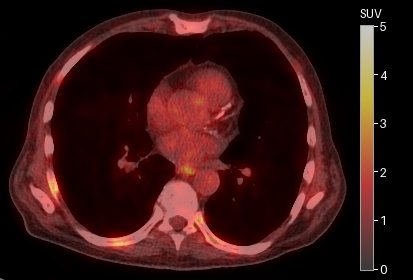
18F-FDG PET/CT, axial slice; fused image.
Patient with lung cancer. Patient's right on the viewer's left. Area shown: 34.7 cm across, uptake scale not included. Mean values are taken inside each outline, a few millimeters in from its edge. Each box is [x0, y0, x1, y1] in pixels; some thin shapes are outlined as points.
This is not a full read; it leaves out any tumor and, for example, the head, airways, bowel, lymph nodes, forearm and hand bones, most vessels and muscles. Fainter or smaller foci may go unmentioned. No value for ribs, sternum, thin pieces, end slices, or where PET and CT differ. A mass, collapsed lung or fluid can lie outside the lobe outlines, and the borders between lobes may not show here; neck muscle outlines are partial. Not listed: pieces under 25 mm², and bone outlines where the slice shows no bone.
The slice passes through the chest.
Structures:
Left lower lobe: [206, 154, 305, 244]; SUVmean about 0.4
Right lower lobe: [53, 130, 174, 236]; SUVmean about 0.4
Right middle lobe: [52, 45, 176, 138]; SUVmean about 0.3
Left upper lobe: [193, 31, 306, 161]; SUVmean about 0.3
Right upper lobe: [101, 33, 200, 66]; SUVmean about 0.2
Left atrium: [160, 128, 219, 164]; SUVmean about 1.6
Right atrium: [144, 79, 168, 124]; SUVmean about 1.4
Aorta: [167, 91, 202, 124] and [193, 168, 219, 195]; SUVmean about 1.6
Junction of the right ventricular outflow tract and the main pulmonary artery: [193, 68, 231, 106]; SUVmean about 1.5
Left deep back muscles: [181, 237, 217, 258]; SUVmean about 0.9
Right deep back muscles: [137, 236, 172, 253]; SUVmean about 0.9
Left scapula: [307, 192, 322, 208]
Right scapula: [32, 188, 53, 212]
Sternum: [174, 19, 207, 33]
Vertebrae (parts of two levels): outline 183,184 188,185 188,186 190,188 191,188 192,192 194,193 194,196 196,197 196,209 193,210 191,214 191,218 192,219 192,226 196,228 196,230 184,230 184,228 185,228 187,226 187,225 189,224 189,219 187,218 186,216 181,215 180,213 173,213 172,215 170,215 168,217 168,218 166,219 166,220 168,221 168,224 169,226 171,227 171,229 160,229 160,225 163,223 164,217 166,216 166,214 168,214 169,213 176,213 178,210 180,211 183,211 184,213 188,213 189,211 192,209 193,207 193,197 192,196 192,194 189,192 187,192 187,191 185,189 183,189 184,187 183,186 181,186 181,185 and [170, 234, 185, 247]
Right ribs: [60, 48, 88, 76] and [44, 104, 52, 121] and [46, 136, 52, 155] and [47, 171, 57, 201] and outline 156,207 161,212 161,218 143,238 134,243 96,244 80,232 110,239 128,236 151,219
Left ribs: [298, 76, 311, 106] and [307, 127, 314, 146] and [303, 162, 313, 183] and [289, 193, 303, 224] and outline 199,214 212,234 227,244 237,247 257,244 268,246 254,253 221,249 209,242 198,228 195,220